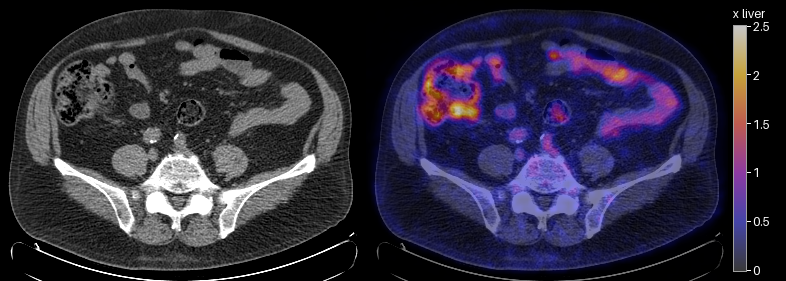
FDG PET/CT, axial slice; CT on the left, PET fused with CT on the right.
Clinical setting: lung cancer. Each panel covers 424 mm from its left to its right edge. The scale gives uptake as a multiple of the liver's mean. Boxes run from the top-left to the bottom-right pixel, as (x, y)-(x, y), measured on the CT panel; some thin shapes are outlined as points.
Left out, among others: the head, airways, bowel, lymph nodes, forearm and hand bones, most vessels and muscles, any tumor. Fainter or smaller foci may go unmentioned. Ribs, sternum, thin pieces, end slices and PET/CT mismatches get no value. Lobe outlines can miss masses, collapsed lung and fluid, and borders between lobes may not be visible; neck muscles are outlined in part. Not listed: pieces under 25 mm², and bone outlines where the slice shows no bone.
Level of the iliac crests.
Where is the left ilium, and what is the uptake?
Outline (311, 155) (314, 163) (309, 172) (272, 182) (254, 192) (239, 209) (233, 229) (224, 237) (220, 235) (219, 217) (234, 191) (283, 174); mean uptake 0.4 times the liver's.
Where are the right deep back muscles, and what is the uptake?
At (135, 209)-(171, 243); mean uptake 0.3 times the liver's.
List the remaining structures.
Left gluteus medius: (239, 176)-(304, 221); mean uptake 0.2 times the liver's
Left iliopsoas: (242, 182)-(249, 185)
Left deep back muscles: (183, 217)-(216, 244); mean uptake 0.3 times the liver's
Right iliac artery: (144, 127)-(160, 143); mean uptake 0.8 times the liver's
Vertebra: (144, 156)-(217, 192) and outline (161, 198) (176, 212) (189, 207) (196, 198) (206, 212) (188, 213) (180, 219) (178, 230) (172, 227) (173, 220) (168, 214) (150, 211) (152, 204); mean uptake 0.6 times the liver's
Left common iliac artery: (174, 132)-(185, 145)
Left psoas: (212, 146)-(245, 176); mean uptake 0.3 times the liver's
Left iliac vein: (173, 144)-(191, 155)
Right ilium: outline (56, 158) (74, 170) (122, 191) (133, 218) (127, 232) (120, 226) (107, 197) (79, 177) (63, 174) (55, 165); mean uptake 0.4 times the liver's
Right common iliac vein: (147, 148)-(157, 160)
Sacrum: (220, 191)-(231, 202)
Right gluteus medius: (61, 178)-(112, 220); mean uptake 0.2 times the liver's
Right psoas: (113, 146)-(146, 175); mean uptake 0.3 times the liver's
Right iliopsoas: (96, 175)-(106, 180)
Further areas of uptake in the abdomen or pelvis: (86, 105)-(108, 115); peak above 2.5 times the liver's mean, the top of the scale.